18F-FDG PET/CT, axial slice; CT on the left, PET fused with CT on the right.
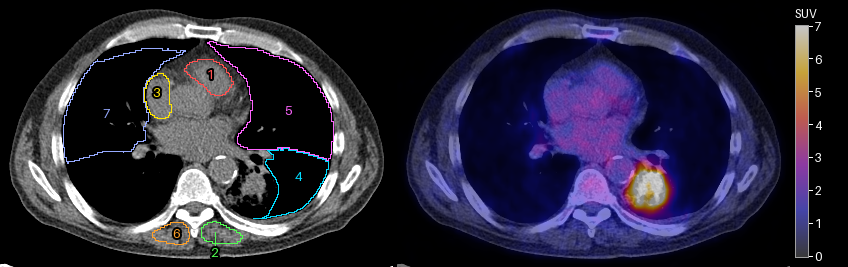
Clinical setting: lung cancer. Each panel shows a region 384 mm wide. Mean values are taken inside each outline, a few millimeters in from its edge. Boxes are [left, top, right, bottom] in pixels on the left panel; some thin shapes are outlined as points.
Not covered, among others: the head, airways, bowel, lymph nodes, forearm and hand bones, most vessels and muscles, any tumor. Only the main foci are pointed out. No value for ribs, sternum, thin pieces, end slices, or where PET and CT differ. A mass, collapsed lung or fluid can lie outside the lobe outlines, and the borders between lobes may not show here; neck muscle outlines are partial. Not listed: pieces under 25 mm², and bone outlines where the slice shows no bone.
The slice passes through the chest.
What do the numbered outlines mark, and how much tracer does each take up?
1: right ventricle, SUVmean about 1.8
2: left deep back muscles, SUVmean about 1.0
3: right atrium, SUVmean about 1.8
4: left lower lobe, SUVmean about 0.7
5: left upper lobe, SUVmean about 0.5
6: right deep back muscles, SUVmean about 0.9
7: right middle lobe, SUVmean about 0.6
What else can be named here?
Right lower lobe: [67, 152, 182, 221]; SUVmean about 0.6
Right upper lobe: outline 154,39 194,39 196,43 186,51 141,47 98,60 113,48
Left atrium: [163, 118, 229, 155]; SUVmean about 2.3
Aorta: [170, 85, 206, 114] and [209, 156, 237, 184]; SUVmean about 2.1
Left scapula: [341, 166, 360, 191]
Right scapula: outline 29,162 41,170 59,197 58,200 51,197 35,179 30,170
Sternum: [185, 24, 221, 39]
Vertebrae (parts of three levels): [175, 170, 213, 204] and [203, 209, 211, 214] and [177, 213, 213, 228] and [190, 229, 197, 235]; SUVmean about 2.2
Right ribs: [106, 39, 116, 47] and [58, 84, 74, 111] and [52, 138, 63, 164] and outline 67,185 74,187 103,228 99,224 93,223 77,208 70,198 and outline 173,197 176,208 166,222 147,230 146,228 137,229 164,213 169,208
Left ribs: [275, 43, 302, 63] and [323, 85, 337, 109] and [334, 133, 342, 154] and [317, 173, 336, 208] and outline 216,196 226,210 247,222 280,225 285,229 279,234 267,235 238,228 227,222 213,205
Focal uptake in the chest, left of the midline, next to the left lower lobe and the aorta, at [228, 163, 273, 212]: peak over SUV 7, where the scale ends.